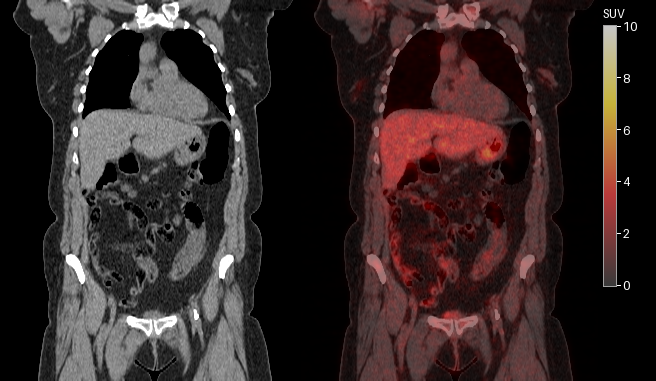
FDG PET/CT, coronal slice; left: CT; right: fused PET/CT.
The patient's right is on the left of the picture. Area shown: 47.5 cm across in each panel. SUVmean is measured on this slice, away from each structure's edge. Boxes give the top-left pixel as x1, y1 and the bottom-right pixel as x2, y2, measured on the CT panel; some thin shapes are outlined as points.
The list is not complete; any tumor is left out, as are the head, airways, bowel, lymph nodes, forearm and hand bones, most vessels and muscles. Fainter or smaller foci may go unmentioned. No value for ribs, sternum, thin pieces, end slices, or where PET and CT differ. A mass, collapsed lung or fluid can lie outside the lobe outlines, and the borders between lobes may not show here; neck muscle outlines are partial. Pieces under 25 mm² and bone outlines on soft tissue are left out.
The plane lies in the front part of the trunk.
Structures:
Urinary bladder: x1=142 y1=312 x2=160 y2=318; peak SUV 3.6 in this picture
Liver: x1=79 y1=109 x2=200 y2=189; SUVmean 3.1
Right middle lobe: x1=82 y1=77 x2=132 y2=115; SUVmean 0.6, well below the liver
Left upper lobe: x1=161 y1=30 x2=229 y2=117; SUVmean 0.5, well below the liver
Right upper lobe: x1=89 y1=30 x2=142 y2=78; SUVmean 0.6, well below the liver
Pancreas: x1=150 y1=167 x2=161 y2=174 and x1=142 y1=175 x2=147 y2=179
Stomach: x1=174 y1=135 x2=205 y2=166; SUVmean 3.3; in or next to it: peak SUV 5.0 in this picture
Myocardium: outline 178,81 193,83 203,92 208,103 208,110 203,117 190,117 172,106 169,100 169,88; SUVmean 1.1, well below the liver
Right atrium: x1=130 y1=75 x2=151 y2=108; SUVmean 1.3, below the liver
Left ventricle: x1=178 y1=86 x2=204 y2=113; SUVmean 1.3, below the liver
Right ventricle: x1=145 y1=71 x2=188 y2=119; SUVmean 1.4, below the liver
Aorta: x1=139 y1=43 x2=155 y2=78; SUVmean 1.9, below the liver
Left external iliac or femoral artery: x1=190 y1=298 x2=200 y2=324
Right external iliac or femoral artery: x1=108 y1=297 x2=113 y2=305
Left external iliac or femoral vein: x1=188 y1=308 x2=195 y2=326
Right external iliac or femoral vein: x1=109 y1=304 x2=116 y2=324
Pulmonary artery: x1=159 y1=58 x2=176 y2=70; SUVmean 1.4, below the liver
Right gluteus minimus: x1=70 y1=270 x2=76 y2=286
Left iliopsoas: x1=202 y1=268 x2=219 y2=320; SUVmean 1.1
Right iliopsoas: x1=84 y1=278 x2=107 y2=333; SUVmean 1.1
Left pubic bone: x1=153 y1=315 x2=176 y2=335; SUVmean 1.8
Left ilium: x1=219 y1=253 x2=232 y2=277; SUVmean 1.6
Right pubic bone: x1=127 y1=315 x2=151 y2=335; SUVmean 1.8
Right ilium: x1=66 y1=253 x2=83 y2=282; SUVmean 1.7
Left clavicle: x1=162 y1=2 x2=177 y2=20; SUVmean 2.0
Right clavicle: x1=136 y1=6 x2=146 y2=18
Right humerus: x1=62 y1=0 x2=67 y2=3
Sternum: x1=137 y1=13 x2=169 y2=29
Right ribs: x1=104 y1=36 x2=110 y2=42 and x1=92 y1=49 x2=97 y2=55 and x1=86 y1=66 x2=90 y2=74 and x1=81 y1=86 x2=85 y2=93 and x1=78 y1=103 x2=81 y2=112 and x1=73 y1=128 x2=76 y2=136 and x1=73 y1=154 x2=77 y2=162
Left ribs: x1=184 y1=21 x2=188 y2=27 and x1=199 y1=30 x2=203 y2=37 and x1=210 y1=45 x2=215 y2=52 and x1=218 y1=64 x2=224 y2=70 and x1=225 y1=84 x2=229 y2=91 and x1=229 y1=105 x2=233 y2=115 and x1=235 y1=130 x2=239 y2=140